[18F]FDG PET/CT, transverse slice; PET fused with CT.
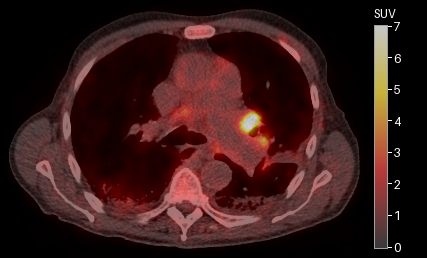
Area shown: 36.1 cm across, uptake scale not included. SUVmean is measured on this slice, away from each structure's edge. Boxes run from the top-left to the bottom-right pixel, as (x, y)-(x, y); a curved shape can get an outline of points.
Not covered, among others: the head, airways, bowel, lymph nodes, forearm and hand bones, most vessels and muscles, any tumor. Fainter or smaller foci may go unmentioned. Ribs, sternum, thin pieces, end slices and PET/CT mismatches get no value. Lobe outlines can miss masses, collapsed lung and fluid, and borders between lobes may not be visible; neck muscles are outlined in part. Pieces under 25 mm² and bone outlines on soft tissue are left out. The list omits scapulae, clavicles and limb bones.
Thoracic level.
[{"structure": "left lower lobe", "location": "(216, 157)-(275, 196) and (217, 197)-(227, 205)"}, {"structure": "right lower lobe", "location": "outline (177, 152) (179, 162) (170, 175) (167, 174) (164, 186) (155, 198) (145, 199) (146, 193) (138, 197) (133, 193) (131, 196) (123, 194) (121, 198) (113, 196) (127, 188) (137, 176) (156, 168)", "uptake": "SUVmean about 0.8"}, {"structure": "left upper lobe", "location": "(209, 34)-(312, 158) and (268, 162)-(296, 194)", "uptake": "SUVmean about 0.6"}, {"structure": "right upper lobe", "location": "(71, 34)-(176, 196)", "uptake": "SUVmean about 0.6"}, {"structure": "aorta", "location": "(174, 54)-(210, 88) and (200, 160)-(232, 190)", "uptake": "SUVmean about 1.2"}, {"structure": "pulmonary artery", "location": "(191, 65)-(253, 161)", "uptake": "SUVmean about 1.3"}, {"structure": "left deep back muscles", "location": "(191, 223)-(222, 239)", "uptake": "SUVmean about 0.9"}, {"structure": "right deep back muscles", "location": "(149, 219)-(179, 236)", "uptake": "SUVmean about 0.7"}, {"structure": "sternum", "location": "(184, 25)-(215, 38)"}, {"structure": "vertebrae (parts of two levels)", "location": "(168, 168)-(204, 204) and (168, 208)-(182, 218) and (188, 209)-(201, 218) and (168, 211)-(198, 233)", "uptake": "SUVmean about 2.2"}, {"structure": "right ribs", "location": "(74, 62)-(91, 91) and (63, 112)-(70, 139) and (69, 155)-(79, 182) and (85, 192)-(104, 211) and (135, 196)-(169, 223)"}, {"structure": "left ribs", "location": "(280, 42)-(299, 62) and (311, 86)-(318, 108) and (306, 135)-(315, 158) and (286, 172)-(302, 198) and outline (206, 198) (208, 204) (220, 213) (256, 219) (240, 225) (222, 224) (203, 210) (202, 202)"}]
There is a focus of increased uptake in the chest, left of the midline, next to the left upper lobe and the pulmonary artery (peak over SUV 7, where the scale ends), at (238, 110)-(269, 147).